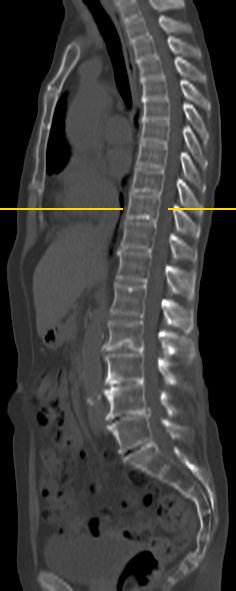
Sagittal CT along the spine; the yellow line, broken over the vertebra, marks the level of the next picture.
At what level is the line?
The line crosses the T10 vertebral body.
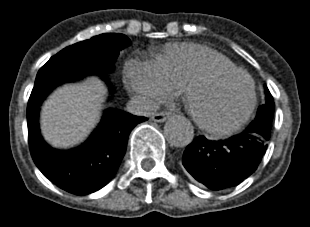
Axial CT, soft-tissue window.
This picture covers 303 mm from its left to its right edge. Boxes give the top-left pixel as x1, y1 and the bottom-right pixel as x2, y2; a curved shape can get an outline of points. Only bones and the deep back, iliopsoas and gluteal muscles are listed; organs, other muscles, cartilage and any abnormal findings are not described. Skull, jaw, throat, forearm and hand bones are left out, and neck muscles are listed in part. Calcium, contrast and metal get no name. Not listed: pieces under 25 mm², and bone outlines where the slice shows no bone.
Structures:
Part of T9: x1=145 y1=183 x2=151 y2=202
T10 vertebra: x1=118 y1=126 x2=175 y2=188
Left 5th rib: x1=234 y1=47 x2=259 y2=68
Left 6th rib: x1=268 y1=81 x2=279 y2=97
Left 7th rib: x1=275 y1=110 x2=282 y2=129
Left 8th rib: x1=263 y1=143 x2=273 y2=166
Left 9th rib: x1=223 y1=178 x2=251 y2=199
Left 10th rib: x1=189 y1=184 x2=210 y2=197
Right 5th rib: x1=74 y1=33 x2=82 y2=40
Right 6th rib: x1=35 y1=53 x2=49 y2=68
Right 7th rib: x1=24 y1=84 x2=33 y2=102
Right 8th rib: x1=23 y1=121 x2=26 y2=143
Right 9th rib: x1=35 y1=169 x2=62 y2=194
Right 10th rib: x1=90 y1=181 x2=113 y2=197
Left deep back muscles: x1=154 y1=183 x2=197 y2=206
Right deep back muscles: x1=104 y1=183 x2=143 y2=206